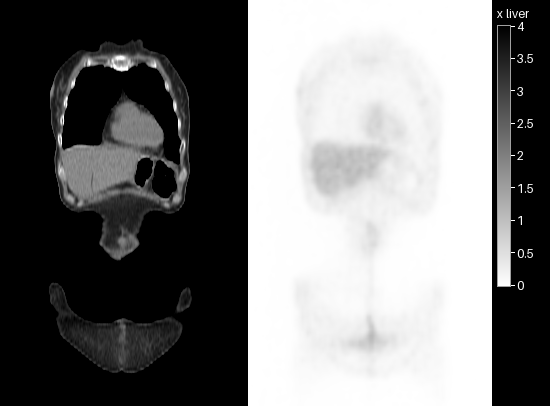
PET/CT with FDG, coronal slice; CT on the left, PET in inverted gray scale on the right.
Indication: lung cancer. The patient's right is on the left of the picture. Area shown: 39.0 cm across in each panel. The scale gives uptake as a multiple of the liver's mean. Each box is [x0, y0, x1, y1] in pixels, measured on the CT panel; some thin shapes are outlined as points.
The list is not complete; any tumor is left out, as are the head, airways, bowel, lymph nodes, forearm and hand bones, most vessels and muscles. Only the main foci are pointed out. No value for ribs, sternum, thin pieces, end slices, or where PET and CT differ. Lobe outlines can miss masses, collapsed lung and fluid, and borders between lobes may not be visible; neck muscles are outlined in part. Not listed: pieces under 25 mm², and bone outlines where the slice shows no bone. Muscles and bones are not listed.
The plane lies in the front part of the trunk.
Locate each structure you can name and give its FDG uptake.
Outlined structures:
- Liver: [64, 147, 144, 196]; mean uptake on this slice 0.9 times the whole liver's mean
- Right middle lobe: [63, 94, 117, 146]; mean uptake 0.2 times the liver's
- Left upper lobe: [122, 66, 179, 158]; mean uptake 0.1 times the liver's
- Right upper lobe: [71, 66, 121, 96]; mean uptake 0.1 times the liver's
- Stomach: [130, 156, 154, 186]; mean uptake 0.3 times the liver's
- Myocardium: [138, 112, 164, 146]
- Left ventricle: [144, 122, 160, 143]; mean uptake 0.4 times the liver's
- Right ventricle: [111, 103, 146, 146]; mean uptake 0.6 times the liver's